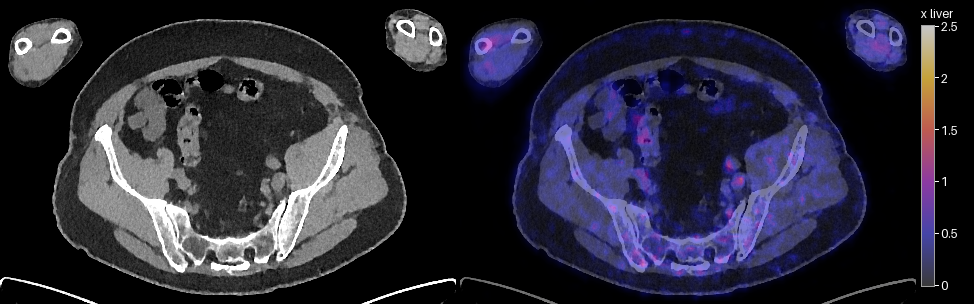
FDG PET/CT, axial slice; left: CT; right: fused PET/CT.
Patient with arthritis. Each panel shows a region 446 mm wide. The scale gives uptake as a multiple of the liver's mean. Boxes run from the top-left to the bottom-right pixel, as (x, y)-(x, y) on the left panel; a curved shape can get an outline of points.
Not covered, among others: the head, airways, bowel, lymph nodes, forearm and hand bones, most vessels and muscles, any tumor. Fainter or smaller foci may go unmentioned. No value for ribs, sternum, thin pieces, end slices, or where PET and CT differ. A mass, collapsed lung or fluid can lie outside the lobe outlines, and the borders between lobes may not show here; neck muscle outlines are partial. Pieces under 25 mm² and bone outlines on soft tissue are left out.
Pelvic level.
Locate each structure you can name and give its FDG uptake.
On this slice:
Left iliac artery: (266, 157)-(279, 168)
Right iliac artery: (174, 169)-(184, 179)
Left iliac vein: (271, 172)-(285, 190)
Right iliac vein: (177, 176)-(190, 188)
Right deep back muscles: (197, 265)-(211, 272)
Left gluteus maximus: outline (346, 219) (353, 219) (354, 227) (341, 241) (301, 264) (286, 264) (289, 257) (309, 240); mean uptake 0.3 times the liver's
Right gluteus maximus: outline (115, 229) (153, 249) (167, 265) (157, 267) (123, 247) (112, 235); mean uptake 0.3 times the liver's
Left gluteus medius: outline (365, 140) (373, 151) (381, 180) (379, 195) (346, 211) (311, 235) (303, 236) (308, 217) (357, 164); mean uptake 0.3 times the liver's
Right gluteus medius: outline (86, 154) (93, 157) (100, 179) (148, 217) (154, 229) (151, 241) (100, 215) (80, 198) (78, 176) (81, 159); mean uptake 0.3 times the liver's
Left gluteus minimus: outline (349, 132) (361, 134) (364, 144) (345, 178) (324, 196) (319, 196) (320, 189) (339, 173); mean uptake 0.4 times the liver's
Right gluteus minimus: outline (97, 146) (104, 154) (111, 179) (130, 199) (117, 193) (98, 175) (94, 161) (94, 149); mean uptake 0.3 times the liver's
Left iliopsoas: (285, 119)-(341, 187); mean uptake 0.4 times the liver's
Right iliopsoas: (115, 143)-(173, 196); mean uptake 0.3 times the liver's
Left ilium: outline (344, 125) (346, 140) (340, 167) (334, 177) (312, 196) (294, 246) (285, 258) (279, 259) (278, 225) (290, 194) (305, 187) (318, 175); mean uptake 0.5 times the liver's
Right ilium: outline (103, 124) (111, 131) (111, 143) (125, 177) (150, 198) (163, 199) (168, 205) (165, 212) (174, 228) (185, 265) (182, 272) (176, 270) (164, 255) (152, 217) (143, 202) (115, 181) (106, 150) (95, 138); mean uptake 0.5 times the liver's
Sacrum: outline (170, 205) (186, 214) (193, 233) (209, 241) (245, 241) (263, 230) (283, 205) (275, 228) (277, 249) (266, 263) (252, 263) (248, 269) (231, 272) (213, 270) (210, 264) (215, 261) (215, 251) (207, 249) (202, 263) (195, 266) (180, 249) (181, 241) (167, 213); mean uptake 0.5 times the liver's